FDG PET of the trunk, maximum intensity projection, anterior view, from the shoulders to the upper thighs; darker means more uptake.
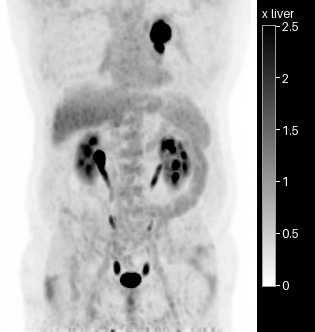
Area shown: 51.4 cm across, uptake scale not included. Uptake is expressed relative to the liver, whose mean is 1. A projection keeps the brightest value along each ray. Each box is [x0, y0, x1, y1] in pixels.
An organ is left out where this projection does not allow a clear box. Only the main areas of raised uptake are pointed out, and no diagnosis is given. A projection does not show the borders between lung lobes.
| Structure | Location | Uptake |
|---|---|---|
| liver | [51, 89, 153, 160] | projected value about 1.1 x the liver's mean |
| spleen | [151, 91, 210, 157] | projected value about 0.9 x the liver's mean |
| right kidney | [72, 131, 107, 190] | peak over 2.5 x liver, where the scale ends |
| left kidney | [154, 131, 192, 190] | peak over 2.5 x liver, where the scale ends |
| urinary bladder | [116, 271, 142, 290] | peak over 2.5 x liver, where the scale ends |
Increased uptake in the left lung field, in or next to the left upper lobe covers [148, 16, 171, 55] (peak over 2.5 x liver, where the scale ends).
Further increased uptake at [113, 261, 119, 275], [142, 264, 148, 275] and [150, 174, 156, 185] (brightest of these: peak over 2.5 x liver, where the scale ends) lies outside the named organs, though on this projection it may overlap them.